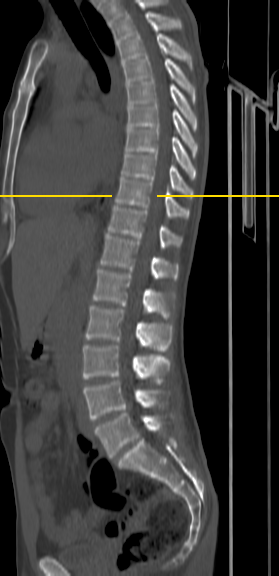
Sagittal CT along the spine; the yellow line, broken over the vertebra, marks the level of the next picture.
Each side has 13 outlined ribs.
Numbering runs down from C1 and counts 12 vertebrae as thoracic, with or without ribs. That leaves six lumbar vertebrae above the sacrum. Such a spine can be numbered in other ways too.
Level: T11.
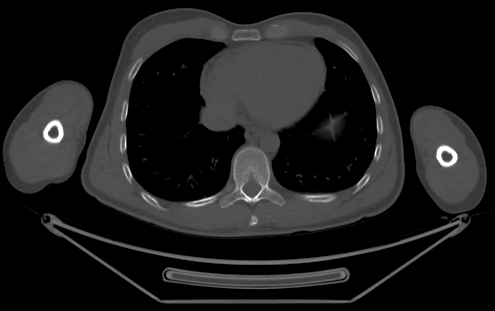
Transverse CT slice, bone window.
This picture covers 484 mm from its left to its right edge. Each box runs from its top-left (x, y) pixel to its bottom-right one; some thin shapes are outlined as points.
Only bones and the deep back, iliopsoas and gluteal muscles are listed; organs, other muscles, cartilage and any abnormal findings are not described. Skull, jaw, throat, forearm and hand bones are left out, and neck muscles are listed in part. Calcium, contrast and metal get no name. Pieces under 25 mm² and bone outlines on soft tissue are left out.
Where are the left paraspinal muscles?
At (257, 202) to (320, 224).
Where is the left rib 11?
At (304, 195) to (334, 202).
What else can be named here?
Left rib 10: (354, 175) to (369, 192)
Left humerus: (436, 144) to (457, 167)
Part of T10: (249, 216) to (256, 225)
Right rib 9: (123, 164) to (131, 183)
Right rib 6: (128, 59) to (141, 80)
T11: (220, 147) to (284, 207)
Left rib 9: (374, 145) to (380, 160)
Right rib 7: (121, 101) to (127, 121)
Left rib 6: (340, 44) to (358, 61)
Right humerus: (43, 119) to (63, 144)
Right rib 8: (120, 135) to (125, 153)
Right rib 10: (142, 193) to (165, 210)
Right rib 11: (186, 197) to (215, 206)
Left rib 8: (376, 117) to (382, 134)
Sternum: (232, 30) to (260, 40)
Right paraspinal muscles: (193, 204) to (247, 225)
Left rib 7: (371, 86) to (380, 104)